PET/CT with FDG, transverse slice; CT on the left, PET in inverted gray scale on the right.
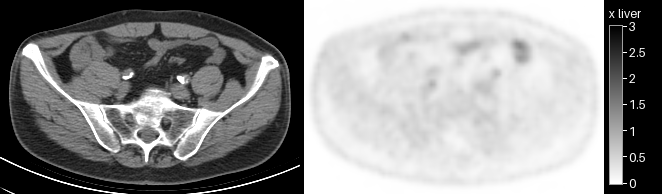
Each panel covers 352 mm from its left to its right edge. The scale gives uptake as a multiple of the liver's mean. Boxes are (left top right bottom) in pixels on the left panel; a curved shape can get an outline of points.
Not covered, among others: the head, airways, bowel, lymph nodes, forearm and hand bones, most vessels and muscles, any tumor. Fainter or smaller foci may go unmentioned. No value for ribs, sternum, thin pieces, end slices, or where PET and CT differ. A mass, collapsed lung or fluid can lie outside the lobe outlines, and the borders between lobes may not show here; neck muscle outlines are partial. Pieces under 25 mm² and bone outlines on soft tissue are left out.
Pelvis.
Left iliac artery: (177 75 189 83). Right iliac artery at (123 69 133 78). The left iliac vein is at (170 84 189 98). Right iliac vein: (118 82 129 93). Left deep back muscles, (151 150 172 167), mean uptake 0.3 times the liver's. Right deep back muscles (117 147 141 165): mean uptake 0.3 times the liver's. Left gluteus maximus, outline 244,135 251,137 232,151 206,161 194,162 203,151, mean uptake 0.2 times the liver's. Right gluteus maximus, outline 38,120 49,122 85,140 99,149 103,158 89,158 57,142 39,128, mean uptake 0.3 times the liver's. The left gluteus medius is at outline 272,78 278,82 278,102 275,111 266,121 218,142 205,143 216,125 254,100, mean uptake 0.3 times the liver's. Right gluteus medius, outline 25,67 31,69 85,121 89,128 88,135 79,134 42,115 27,101 21,85 21,72, mean uptake 0.4 times the liver's. Left iliopsoas, (191 66 257 108), mean uptake 0.3 times the liver's. Right iliopsoas (49 62 119 102): mean uptake 0.3 times the liver's. The left ilium is at outline 267,55 277,62 277,66 268,71 256,91 220,117 207,131 192,155 183,160 176,157 174,153 182,138 195,125 199,110 223,111 239,101 254,84 262,59, mean uptake 0.4 times the liver's. Right ilium outline 30,44 37,47 50,76 66,92 80,101 100,106 102,120 112,131 112,144 116,151 110,151 98,142 80,109 55,88 23,53 24,48: mean uptake 0.5 times the liver's. The sacrum is at (101 90 198 159), mean uptake 0.5 times the liver's.